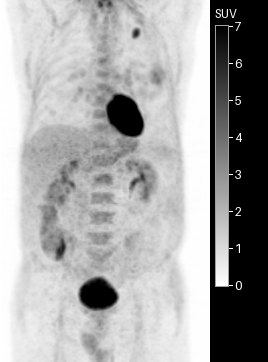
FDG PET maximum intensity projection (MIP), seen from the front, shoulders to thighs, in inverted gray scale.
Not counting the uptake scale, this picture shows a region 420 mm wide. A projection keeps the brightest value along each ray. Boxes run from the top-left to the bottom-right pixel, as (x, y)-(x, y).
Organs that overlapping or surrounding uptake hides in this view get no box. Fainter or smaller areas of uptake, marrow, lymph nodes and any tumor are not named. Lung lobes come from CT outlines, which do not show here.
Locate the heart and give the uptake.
At (81, 82)-(146, 138); peak above the display maximum of SUV 7.
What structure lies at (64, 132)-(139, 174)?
Stomach with its contents, SUV up to 4.6 here.
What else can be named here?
Right kidney: (44, 151)-(84, 212); SUV up to 5.0 here
Bladder: (76, 275)-(119, 314); peak above the display maximum of SUV 7
Left kidney: (118, 155)-(160, 210); SUV up to 5.8 here
Liver: (24, 124)-(124, 198); around SUV 2.3 as projected
There is a focus of increased uptake in the left lung field, in or next to the upper lobe of the left lung (SUV up to 6.1 here), at (130, 28)-(140, 39). An area of increased uptake lies in the lower neck, near the midline, covering (91, 0)-(124, 24); SUV up to 5.5 here. Focal uptake in the chest, left of the midline, at (150, 68)-(164, 84): SUV up to 3.7 here. A focus of increased uptake lies in the lower neck, left of the midline, at (125, 1)-(138, 15); SUV up to 3.1 here. There is a focus of increased uptake in the chest, right of the midline (SUV up to 3.0 here), at (77, 88)-(83, 93). Focal uptake in the chest, near the midline, at (101, 40)-(107, 54): SUV up to 2.9 here.
Further increased uptake at (54, 237)-(65, 260) (SUV up to 6.2 here) lies outside the named organs, though on this projection it may overlap them.